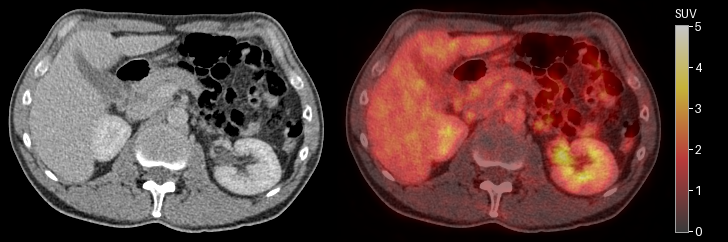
18F-FDG PET/CT, transverse slice; CT on the left, PET fused with CT on the right.
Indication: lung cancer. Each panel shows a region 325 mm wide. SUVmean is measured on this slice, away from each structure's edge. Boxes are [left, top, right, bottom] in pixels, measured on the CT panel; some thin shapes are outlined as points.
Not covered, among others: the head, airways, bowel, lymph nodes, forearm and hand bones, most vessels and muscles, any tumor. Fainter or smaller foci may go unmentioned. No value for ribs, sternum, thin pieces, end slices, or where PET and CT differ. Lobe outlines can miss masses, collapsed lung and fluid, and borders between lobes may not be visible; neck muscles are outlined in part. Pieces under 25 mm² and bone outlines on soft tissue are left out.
The slice passes through the abdomen.
| Structure | Location | Uptake |
|---|---|---|
| left adrenal gland | [199, 120, 210, 131] | - |
| gallbladder | [76, 54, 118, 97] | SUVmean 1.7 |
| left kidney | [214, 138, 281, 194] | SUVmean 2.4 |
| right kidney | [91, 114, 130, 160] | SUVmean 2.3 |
| liver | [29, 31, 173, 182] | SUVmean 2.0 |
| pancreas | [137, 67, 199, 99] | SUVmean 1.7 |
| aorta | [166, 107, 187, 125] | SUVmean 1.8 |
| inferior vena cava | [126, 100, 156, 119] | SUVmean 1.6 |
| portal and splenic vein | [157, 83, 178, 97] | - |
| left deep back muscles | [165, 189, 245, 222] | SUVmean 0.6 |
| right deep back muscles | [69, 184, 150, 217] | SUVmean 0.6 |
| left psoas | [190, 146, 205, 179] | SUVmean 0.6 |
| right psoas | [114, 146, 132, 173] | SUVmean 0.6 |
| vertebra | [137, 155, 181, 168] and [143, 181, 173, 216] | - |
| right ribs | [36, 64, 44, 73] and [23, 91, 30, 103] and [23, 134, 30, 145] and [45, 171, 56, 179] | - |
| left ribs | [291, 77, 302, 86] and [303, 106, 310, 119] and [300, 147, 307, 159] and [268, 188, 279, 196] | - |